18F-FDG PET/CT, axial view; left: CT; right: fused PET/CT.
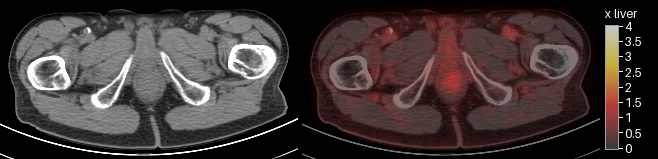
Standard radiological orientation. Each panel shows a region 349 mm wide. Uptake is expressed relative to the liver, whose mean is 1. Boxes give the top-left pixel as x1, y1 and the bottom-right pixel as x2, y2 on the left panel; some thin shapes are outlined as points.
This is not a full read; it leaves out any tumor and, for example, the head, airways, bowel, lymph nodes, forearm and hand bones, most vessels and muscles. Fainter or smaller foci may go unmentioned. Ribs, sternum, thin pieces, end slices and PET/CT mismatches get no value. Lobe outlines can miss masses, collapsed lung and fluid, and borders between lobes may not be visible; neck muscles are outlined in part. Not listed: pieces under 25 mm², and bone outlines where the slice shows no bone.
The slice passes through the pelvis.
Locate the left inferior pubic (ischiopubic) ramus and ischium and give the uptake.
Outline 160,52 169,58 183,77 208,88 206,101 195,105 183,98 164,65; mean uptake 0.3 times the liver's.
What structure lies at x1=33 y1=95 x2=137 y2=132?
Right gluteus maximus, mean uptake 0.3 times the liver's.
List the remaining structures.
Right femur: x1=27 y1=55 x2=69 y2=89; mean uptake 0.2 times the liver's
Right inferior pubic (ischiopubic) ramus and ischium: outline 130,56 131,62 113,102 105,108 94,106 91,96 117,77; mean uptake 0.3 times the liver's
Left femur: x1=228 y1=44 x2=275 y2=79; mean uptake 0.1 times the liver's
Right iliopsoas: x1=61 y1=43 x2=76 y2=60
Left gluteus maximus: x1=168 y1=84 x2=261 y2=129; mean uptake 0.2 times the liver's
Left iliopsoas: x1=219 y1=36 x2=234 y2=49